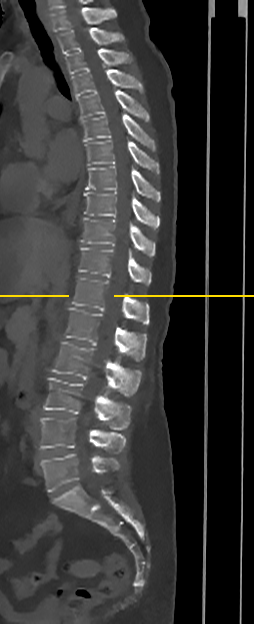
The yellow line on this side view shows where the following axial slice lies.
Level: T12.
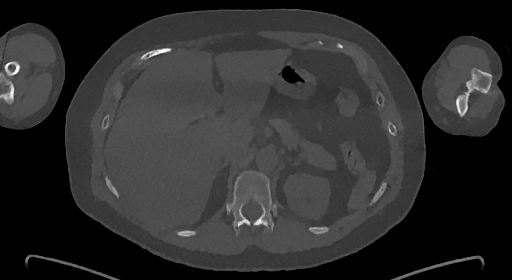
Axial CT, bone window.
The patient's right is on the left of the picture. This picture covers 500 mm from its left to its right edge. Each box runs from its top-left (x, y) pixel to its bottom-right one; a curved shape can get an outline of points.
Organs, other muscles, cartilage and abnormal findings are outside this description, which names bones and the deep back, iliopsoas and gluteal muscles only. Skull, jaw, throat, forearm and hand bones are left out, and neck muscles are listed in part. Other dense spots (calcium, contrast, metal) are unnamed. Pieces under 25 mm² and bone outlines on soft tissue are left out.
[{"structure": "T12 vertebra", "location": "(231, 171) to (273, 233)"}, {"structure": "left 8th rib", "location": "(377, 93) to (384, 106)"}, {"structure": "left 9th rib", "location": "(388, 122) to (396, 135)"}, {"structure": "left 10th rib", "location": "(369, 184) to (385, 206)"}, {"structure": "left 11th rib", "location": "(308, 227) to (328, 233)"}, {"structure": "right 9th rib", "location": "(101, 116) to (108, 129)"}, {"structure": "right 10th rib", "location": "(106, 177) to (119, 198)"}, {"structure": "right 11th rib", "location": "(178, 230) to (196, 236)"}, {"structure": "right 12th rib", "location": "(227, 205) to (230, 214)"}, {"structure": "left humerus", "location": "(456, 67) to (492, 117)"}, {"structure": "left deep back muscles", "location": "(257, 222) to (317, 252)"}, {"structure": "right deep back muscles", "location": "(192, 224) to (248, 252)"}]